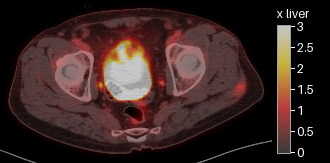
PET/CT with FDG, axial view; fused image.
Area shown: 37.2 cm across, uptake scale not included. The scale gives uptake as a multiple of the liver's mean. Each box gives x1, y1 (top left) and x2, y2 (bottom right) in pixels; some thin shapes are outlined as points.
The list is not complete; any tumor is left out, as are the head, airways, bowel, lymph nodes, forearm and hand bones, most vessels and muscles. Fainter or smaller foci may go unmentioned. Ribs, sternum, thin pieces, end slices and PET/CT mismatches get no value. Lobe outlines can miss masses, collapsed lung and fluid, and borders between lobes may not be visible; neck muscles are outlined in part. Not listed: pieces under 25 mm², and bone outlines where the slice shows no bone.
Pelvis.
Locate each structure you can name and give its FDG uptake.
Anatomy and uptake:
Bladder: x1=112 y1=48 x2=143 y2=83; peak above the display maximum of 3 x liver
Left external iliac or femoral artery: x1=175 y1=30 x2=180 y2=36
Right external iliac or femoral artery: x1=74 y1=39 x2=80 y2=44
Left external iliac or femoral vein: x1=166 y1=35 x2=174 y2=44
Right external iliac or femoral vein: x1=81 y1=43 x2=89 y2=50
Left gluteus maximus: outline 238,85 243,86 243,92 232,103 206,115 186,129 170,135 164,133 165,126 176,115 195,105 222,96; about 0.2 x liver
Right gluteus maximus: outline 25,96 47,107 94,120 106,128 111,137 109,140 99,140 36,117 25,107; about 0.2 x liver
Left gluteus medius: outline 223,47 231,48 234,53 236,83 216,95 192,101 192,96 208,86 218,74 221,62 217,54; about 0.2 x liver
Right gluteus medius: x1=22 y1=62 x2=55 y2=103; about 0.2 x liver
Left gluteus minimus: outline 213,45 217,46 214,73 204,86 193,90 209,66; about 0.2 x liver
Right gluteus minimus: outline 43,60 57,85 67,96 56,92 46,83 41,69; about 0.2 x liver
Left iliopsoas muscle: x1=178 y1=26 x2=209 y2=44; about 0.3 x liver
Right iliopsoas muscle: x1=47 y1=39 x2=77 y2=52; about 0.3 x liver
Left iliac bone and acetabulum: x1=166 y1=43 x2=204 y2=96; about 0.3 x liver
Right iliac bone and acetabulum: x1=55 y1=51 x2=92 y2=101; about 0.3 x liver
Sacrum: x1=111 y1=127 x2=147 y2=141 and x1=149 y1=127 x2=159 y2=133; about 0.4 x liver
Left femur: x1=182 y1=55 x2=196 y2=71
Right femur: x1=66 y1=67 x2=74 y2=75
On PET there is increased uptake at x1=104 y1=42 x2=151 y2=99, in or next to the bladder (peak above the display maximum of 3 x liver). The bladder's area of uptake on PET is larger than its outline on the CT.